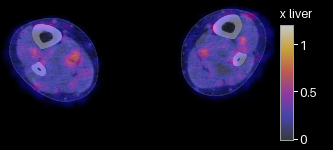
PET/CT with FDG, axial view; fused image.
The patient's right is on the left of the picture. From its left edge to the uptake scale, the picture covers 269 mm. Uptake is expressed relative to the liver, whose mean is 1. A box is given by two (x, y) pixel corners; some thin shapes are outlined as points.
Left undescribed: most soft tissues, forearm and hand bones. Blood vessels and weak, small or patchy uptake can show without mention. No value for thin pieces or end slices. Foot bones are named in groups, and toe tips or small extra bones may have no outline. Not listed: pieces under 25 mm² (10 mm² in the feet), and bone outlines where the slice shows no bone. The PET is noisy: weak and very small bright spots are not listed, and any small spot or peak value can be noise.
The slice passes through the lower legs.
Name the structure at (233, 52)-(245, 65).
Left fibula.
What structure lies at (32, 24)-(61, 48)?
Right tibia, mean uptake 0.1 times the liver's.
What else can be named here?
Right fibula: (32, 62)-(45, 75)
Left tibia: (213, 14)-(241, 38); mean uptake 0.1 times the liver's